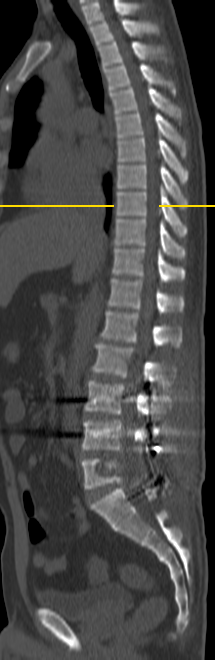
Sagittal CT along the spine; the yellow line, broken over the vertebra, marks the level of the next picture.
The line runs through the body of T9.
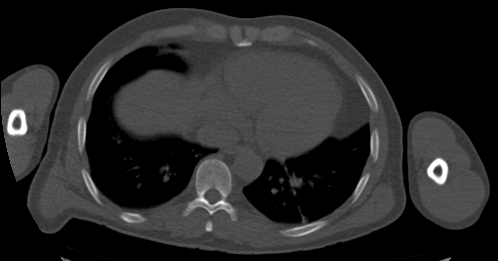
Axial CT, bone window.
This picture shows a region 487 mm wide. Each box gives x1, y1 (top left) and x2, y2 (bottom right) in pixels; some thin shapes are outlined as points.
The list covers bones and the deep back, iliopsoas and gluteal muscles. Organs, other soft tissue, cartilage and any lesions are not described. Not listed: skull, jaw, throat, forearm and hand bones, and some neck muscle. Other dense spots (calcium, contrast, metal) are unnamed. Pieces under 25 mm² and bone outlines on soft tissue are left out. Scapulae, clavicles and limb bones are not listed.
Part of T8: x1=206 y1=222 x2=211 y2=230. T9 vertebra: x1=183 y1=159 x2=237 y2=221. The left 6th rib is at x1=357 y1=77 x2=377 y2=111. The left 7th rib is at x1=371 y1=131 x2=377 y2=162. Left 8th rib at x1=349 y1=174 x2=368 y2=205. Left 9th rib at x1=280 y1=222 x2=323 y2=236. The right 6th rib is at x1=86 y1=61 x2=108 y2=99. Right 7th rib at x1=78 y1=118 x2=85 y2=153. Right 8th rib: x1=83 y1=169 x2=102 y2=204. The right 9th rib is at x1=121 y1=212 x2=146 y2=222. Left deep back muscles at x1=215 y1=214 x2=267 y2=241. The right deep back muscles are at x1=161 y1=211 x2=205 y2=233.